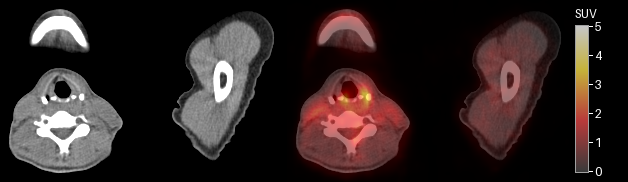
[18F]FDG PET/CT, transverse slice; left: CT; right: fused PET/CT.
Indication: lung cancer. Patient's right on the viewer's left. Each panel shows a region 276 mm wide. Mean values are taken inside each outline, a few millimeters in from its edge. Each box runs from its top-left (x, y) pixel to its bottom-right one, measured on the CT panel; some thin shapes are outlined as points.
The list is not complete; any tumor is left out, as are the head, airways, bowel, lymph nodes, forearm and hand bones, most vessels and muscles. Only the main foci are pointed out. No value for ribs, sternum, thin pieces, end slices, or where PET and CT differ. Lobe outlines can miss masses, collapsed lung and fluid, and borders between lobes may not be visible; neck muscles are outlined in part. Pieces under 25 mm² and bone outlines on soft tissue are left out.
Level of the middle cervical spine.
Outlined structures:
- Left humerus: (213, 61) to (232, 103); SUVmean 0.7
- Cervical vertebrae (parts of two levels): outline (57, 111) (76, 116) (71, 126) (48, 128) (60, 141) (68, 139) (77, 128) (88, 128) (85, 135) (69, 141) (66, 152) (61, 152) (53, 138) (37, 134) (40, 127) (34, 123) (41, 120) (41, 115) (53, 116) and (78, 125) to (88, 129); SUVmean 1.8
There is a focus of increased uptake at the level of the middle of the neck, left of the midline, in front of the spine (peak SUV 3.5 in this picture), at (74, 89) to (83, 105). A focus of increased uptake lies at the level of the middle of the neck, near the midline, in front of the spine, at (54, 96) to (60, 104); peak SUV 2.9 in this picture.